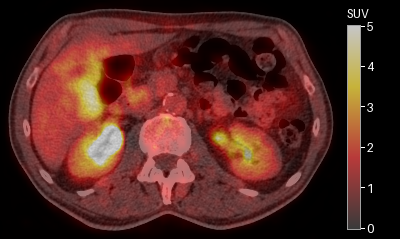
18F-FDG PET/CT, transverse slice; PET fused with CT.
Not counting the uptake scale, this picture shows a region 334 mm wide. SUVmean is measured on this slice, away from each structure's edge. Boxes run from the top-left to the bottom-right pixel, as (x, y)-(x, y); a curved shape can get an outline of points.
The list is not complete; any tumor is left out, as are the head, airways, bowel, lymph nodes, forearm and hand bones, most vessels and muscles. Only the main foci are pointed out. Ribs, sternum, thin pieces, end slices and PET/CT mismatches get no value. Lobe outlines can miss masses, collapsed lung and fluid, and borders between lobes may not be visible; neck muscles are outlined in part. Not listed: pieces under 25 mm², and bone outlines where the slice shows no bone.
The slice passes through the abdomen.
Outlined structures:
- Gallbladder: (78, 63)-(100, 82); SUVmean about 2.9
- Left kidney: (230, 123)-(281, 179); SUVmean about 2.1
- Right kidney: (68, 122)-(123, 176); SUVmean about 3.4
- Liver: outline (96, 26) (103, 26) (110, 35) (169, 34) (170, 38) (141, 53) (113, 54) (98, 62) (78, 63) (81, 78) (95, 83) (101, 111) (67, 146) (60, 165) (50, 168) (42, 161) (33, 141) (31, 106) (34, 92) (45, 69) (59, 52) (79, 32); SUVmean about 1.8 outside the focus
- Pancreas: (127, 72)-(166, 98); SUVmean about 1.7
- Aorta: (162, 92)-(186, 113); SUVmean about 1.6
- Inferior vena cava: (130, 100)-(152, 116)
- Left deep back muscles: (175, 175)-(249, 215); SUVmean about 0.7
- Right deep back muscles: (87, 182)-(158, 213); SUVmean about 0.8
- Left psoas: (193, 131)-(212, 164); SUVmean about 0.7
- Right psoas: (122, 129)-(138, 165); SUVmean about 0.5
- Vertebrae (parts of two levels): (138, 114)-(190, 181) and (178, 159)-(194, 181) and (150, 168)-(183, 204); SUVmean about 1.8
- Right ribs: (27, 68)-(38, 85) and (24, 120)-(29, 134) and (39, 169)-(50, 182) and (78, 189)-(92, 195)
- Left ribs: (304, 80)-(314, 93) and (313, 119)-(318, 134) and (287, 172)-(300, 185) and (240, 189)-(257, 195)
On PET there is increased uptake at (244, 148)-(251, 159), in or next to the left kidney (peak SUV 4.9 in this picture). Increased uptake in or close to the right kidney lies at (86, 124)-(121, 165); peak over SUV 5, where the scale ends.
There is a focus of increased uptake over the liver (peak SUV 4.7 in this picture), at (83, 84)-(98, 110).
Further areas of uptake in the abdomen or pelvis: (215, 136)-(221, 140); peak SUV 4.5 in this picture.